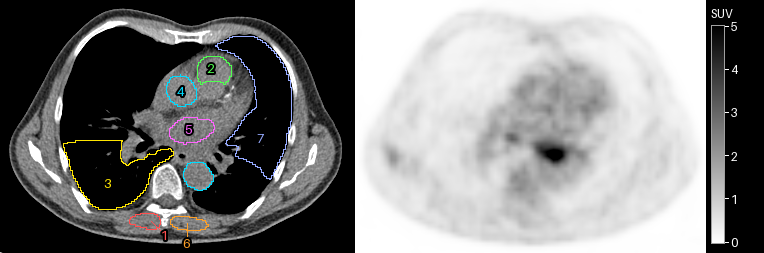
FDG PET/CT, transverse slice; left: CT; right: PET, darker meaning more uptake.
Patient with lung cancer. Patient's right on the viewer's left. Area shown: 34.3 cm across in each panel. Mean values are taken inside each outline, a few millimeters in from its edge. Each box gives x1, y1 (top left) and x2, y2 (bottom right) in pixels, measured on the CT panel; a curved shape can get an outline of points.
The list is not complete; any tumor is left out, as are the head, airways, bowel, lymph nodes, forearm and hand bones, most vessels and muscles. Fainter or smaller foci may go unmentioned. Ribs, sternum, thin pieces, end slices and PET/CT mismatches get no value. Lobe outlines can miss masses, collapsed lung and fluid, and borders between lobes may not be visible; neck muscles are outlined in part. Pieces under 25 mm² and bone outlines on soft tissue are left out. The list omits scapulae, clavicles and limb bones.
Chest.
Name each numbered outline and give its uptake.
1: right paraspinal muscles, mean SUV 0.8
2: top of the right ventricular outflow tract or start of the pulmonary artery, mean SUV 1.5
3: lower lobe of the right lung, mean SUV 0.7
4: aorta, mean SUV 1.7
5: left atrium, mean SUV 1.9
6: left paraspinal muscles, mean SUV 1.0
7: upper lobe of the left lung, mean SUV 0.5
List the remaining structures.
Lower lobe of the left lung: x1=194 y1=157 x2=268 y2=213; mean SUV 0.6
Middle lobe of the right lung: x1=61 y1=62 x2=154 y2=142; mean SUV 0.5
Upper lobe of the right lung: x1=77 y1=28 x2=200 y2=87; mean SUV 0.3
Right atrium: x1=157 y1=74 x2=168 y2=93
Pulmonary artery: x1=201 y1=82 x2=223 y2=96
Sternum: x1=172 y1=31 x2=204 y2=42
Vertebrae (parts of two levels): x1=153 y1=165 x2=181 y2=200 and x1=147 y1=205 x2=186 y2=217 and x1=161 y1=219 x2=166 y2=224; mean SUV 2.0
Right ribs: x1=73 y1=22 x2=122 y2=56 and x1=55 y1=99 x2=62 y2=121 and x1=60 y1=148 x2=68 y2=170 and x1=73 y1=190 x2=89 y2=212
Left ribs: x1=274 y1=48 x2=296 y2=95 and x1=287 y1=127 x2=294 y2=144 and x1=274 y1=162 x2=283 y2=181 and x1=238 y1=197 x2=263 y2=218
Focal uptake in the chest, left of the midline, next to the aorta, at x1=185 y1=150 x2=213 y2=161: peak above the display maximum of SUV 5.